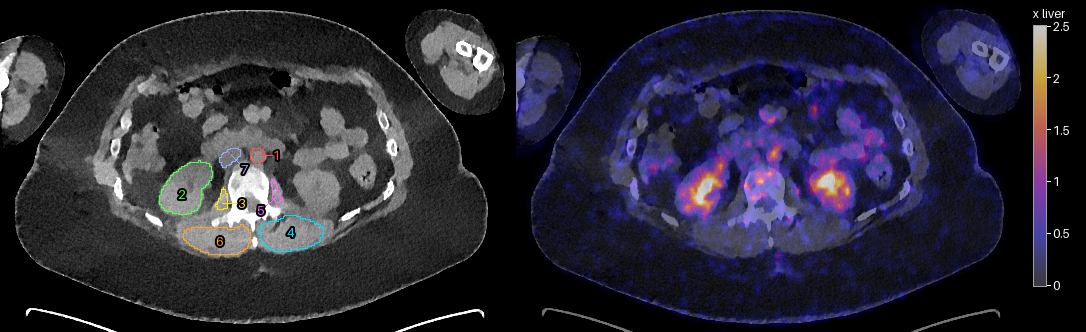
[18F]FDG PET/CT, axial slice; left: CT; right: fused PET/CT.
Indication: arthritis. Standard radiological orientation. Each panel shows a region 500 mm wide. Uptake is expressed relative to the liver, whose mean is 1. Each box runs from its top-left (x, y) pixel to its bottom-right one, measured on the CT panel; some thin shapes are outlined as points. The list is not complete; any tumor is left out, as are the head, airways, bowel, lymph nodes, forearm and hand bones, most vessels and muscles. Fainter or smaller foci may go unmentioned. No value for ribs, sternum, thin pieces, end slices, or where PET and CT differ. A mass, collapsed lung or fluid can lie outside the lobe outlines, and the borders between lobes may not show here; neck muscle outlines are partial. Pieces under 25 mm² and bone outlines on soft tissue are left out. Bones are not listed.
The slice passes through the abdomen.
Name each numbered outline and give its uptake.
1: aorta
2: right kidney, mean uptake 1.4 times the liver's
3: right psoas
4: left deep back muscles, mean uptake 0.2 times the liver's
5: left psoas
6: right deep back muscles, mean uptake 0.2 times the liver's
7: inferior vena cava, mean uptake 0.4 times the liver's
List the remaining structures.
Left kidney: (295, 171) to (338, 210); mean uptake 1.8 times the liver's
Liver: (124, 163) to (128, 171)
On PET there is increased uptake at (301, 172) to (323, 193), in or next to the left kidney (peak above 2.5 times the liver's mean, the top of the scale). Increased uptake in or close to the right kidney lies at (178, 176) to (200, 204); peak above 2.5 times the liver's mean, the top of the scale.